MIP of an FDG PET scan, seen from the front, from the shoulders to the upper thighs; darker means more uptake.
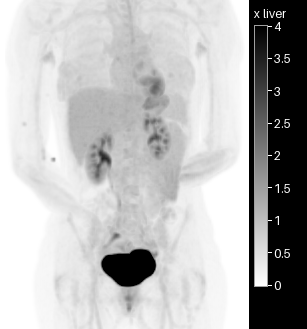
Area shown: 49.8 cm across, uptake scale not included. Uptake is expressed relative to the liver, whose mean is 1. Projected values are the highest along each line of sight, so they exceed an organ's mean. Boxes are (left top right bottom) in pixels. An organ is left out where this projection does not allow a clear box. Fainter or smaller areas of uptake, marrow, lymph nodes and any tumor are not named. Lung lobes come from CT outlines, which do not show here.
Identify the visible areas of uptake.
From top to bottom:
Heart: (107 52 167 103); peak uptake 2.5 times the liver's mean
Liver: (69 87 152 174); projected value about 1.1 x the liver's mean
Left kidney: (141 110 174 166); peak uptake 2.8 times the liver's mean
Right kidney: (84 132 117 191); peak uptake 3.4 times the liver's mean
Urinary bladder: (100 248 156 288); peak above 4 times the liver's mean, the top of the scale
Further areas of uptake project over the abdomen or pelvis at (100 252 128 268); peak above 4 times the liver's mean, the top of the scale.